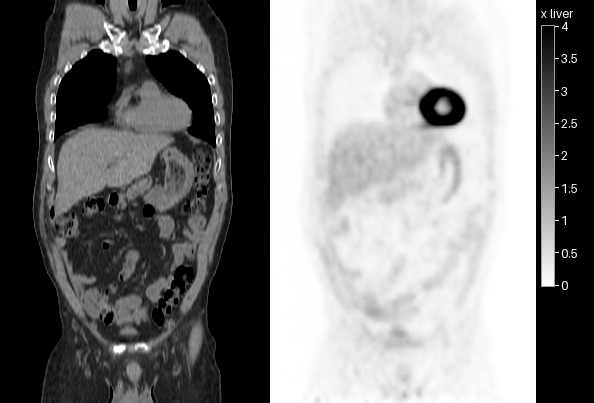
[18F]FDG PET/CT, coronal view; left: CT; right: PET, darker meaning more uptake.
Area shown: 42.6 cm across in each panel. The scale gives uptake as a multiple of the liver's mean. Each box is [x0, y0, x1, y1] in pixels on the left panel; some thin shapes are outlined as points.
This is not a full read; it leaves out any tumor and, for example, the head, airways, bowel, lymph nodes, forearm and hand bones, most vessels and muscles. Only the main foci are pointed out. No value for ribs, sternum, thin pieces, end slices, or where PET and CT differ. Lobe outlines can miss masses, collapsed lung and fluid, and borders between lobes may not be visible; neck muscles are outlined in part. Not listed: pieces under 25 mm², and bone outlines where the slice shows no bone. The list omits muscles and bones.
The plane lies in the front part of the trunk.
[{"structure": "liver", "location": "[56, 128, 172, 211]", "uptake": "mean uptake on this slice 1.0 times the whole liver's mean"}, {"structure": "right middle lobe", "location": "[55, 91, 111, 136]", "uptake": "mean uptake 0.2 times the liver's"}, {"structure": "left upper lobe", "location": "outline 170,50 173,53 179,53 188,62 191,62 191,65 195,66 205,80 208,81 209,96 212,103 214,146 209,140 206,140 205,136 196,136 195,133 190,133 188,130 188,128 193,127 193,116 196,111 192,97 185,93 184,90 177,90 176,86 166,86 149,68 146,61 147,56 161,56 162,53 169,53", "uptake": "mean uptake 0.2 times the liver's"}, {"structure": "right upper lobe", "location": "[59, 50, 116, 93]", "uptake": "mean uptake 0.2 times the liver's"}, {"structure": "pancreas", "location": "[123, 178, 151, 199] and [122, 200, 124, 205]"}, {"structure": "stomach", "location": "[147, 147, 194, 205] and [119, 197, 124, 202]", "uptake": "mean uptake 0.7 times the liver's"}, {"structure": "right thyroid lobe", "location": "[125, 9, 127, 15]"}, {"structure": "myocardium", "location": "[152, 97, 192, 130]", "uptake": "above 4 times the liver's mean, the top of the scale"}, {"structure": "right atrium", "location": "[112, 97, 127, 124]"}, {"structure": "left ventricle", "location": "[160, 100, 187, 127]", "uptake": "mean uptake 3.8 times the liver's"}, {"structure": "right ventricle", "location": "[128, 87, 166, 133]", "uptake": "mean uptake 1.1 times the liver's"}, {"structure": "pulmonary artery", "location": "[143, 81, 154, 86]"}]